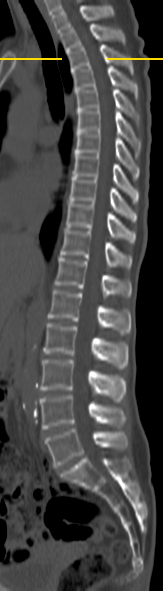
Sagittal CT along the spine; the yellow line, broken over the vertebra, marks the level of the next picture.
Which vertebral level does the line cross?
The line crosses the T3 vertebral body.
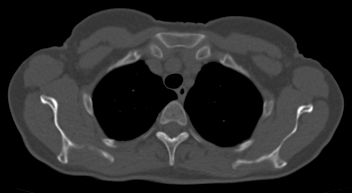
Axial CT, bone window.
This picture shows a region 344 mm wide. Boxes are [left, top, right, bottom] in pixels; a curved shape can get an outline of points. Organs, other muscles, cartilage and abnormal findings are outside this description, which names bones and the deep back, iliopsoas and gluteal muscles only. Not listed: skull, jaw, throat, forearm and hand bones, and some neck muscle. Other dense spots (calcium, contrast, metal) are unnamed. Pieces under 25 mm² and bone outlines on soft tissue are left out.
The T3 vertebra is at [161, 101, 186, 124] and outline 156,133 164,133 168,138 175,138 178,134 187,134 187,137 175,147 172,164 170,164 167,147. Left 1st rib: [221, 54, 249, 77]. The left 2nd rib is at [262, 101, 272, 117]. Left 3rd rib at [235, 141, 252, 150]. Left 4th rib at [189, 130, 202, 141]. Right 1st rib at [107, 51, 140, 71]. Right 2nd rib: [84, 94, 92, 115]. The right 3rd rib is at [104, 139, 115, 146]. Sternum: [154, 32, 205, 47]. Left clavicle at [196, 45, 210, 58]. The right clavicle is at [150, 45, 162, 56]. Left scapula at outline 308,104 312,110 299,116 296,130 279,149 278,154 285,161 284,165 274,167 268,161 234,165 237,159 254,160 263,153 271,152 293,129 298,107. The right scapula is at outline 41,95 56,100 57,121 65,134 73,142 85,144 82,148 72,149 66,163 58,158 62,150 61,135 54,124 52,109 41,102 and [87, 143, 112, 161]. Left deep back muscles at [178, 141, 204, 161]. The right deep back muscles are at [138, 141, 166, 161].